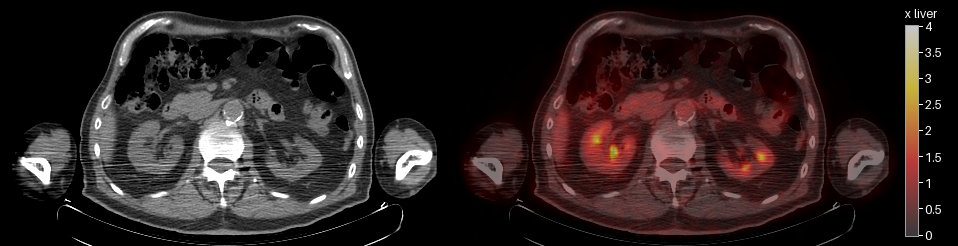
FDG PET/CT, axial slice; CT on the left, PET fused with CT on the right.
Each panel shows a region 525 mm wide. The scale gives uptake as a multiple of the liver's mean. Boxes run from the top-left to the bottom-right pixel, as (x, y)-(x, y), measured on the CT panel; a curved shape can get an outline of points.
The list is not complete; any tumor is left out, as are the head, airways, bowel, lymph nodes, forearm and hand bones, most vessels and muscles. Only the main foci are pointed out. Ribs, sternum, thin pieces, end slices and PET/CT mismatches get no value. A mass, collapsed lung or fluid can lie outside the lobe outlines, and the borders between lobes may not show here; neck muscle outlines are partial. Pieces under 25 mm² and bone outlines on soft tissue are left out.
The slice passes through the abdomen.
Left kidney, (266, 136)-(320, 179), mean uptake 1.2 times the liver's. Right kidney, (128, 121)-(183, 173), mean uptake 1.3 times the liver's. Liver (100, 108)-(117, 160): mean uptake on this slice 0.9 times the whole liver's mean. Pancreas, (174, 90)-(210, 112), mean uptake 0.9 times the liver's. Aorta, (223, 99)-(244, 120), mean uptake 0.9 times the liver's. The inferior vena cava is at (188, 103)-(214, 119), mean uptake 0.8 times the liver's. Left deep back muscles, (228, 183)-(292, 217), mean uptake 0.3 times the liver's. Right deep back muscles, (146, 186)-(216, 217), mean uptake 0.4 times the liver's. The left psoas is at (246, 149)-(249, 160). Right psoas: (191, 147)-(199, 165). Left humerus, (396, 150)-(431, 178), mean uptake 0.2 times the liver's. Right humerus, (21, 157)-(49, 183), mean uptake 0.1 times the liver's. The vertebra is at (199, 133)-(242, 162) and outline (205, 167) (220, 175) (230, 170) (234, 172) (231, 179) (226, 179) (223, 182) (222, 193) (216, 180) (209, 180) (202, 175). Right ribs at (101, 95)-(110, 108) and (95, 118)-(100, 128) and (95, 143)-(99, 155) and (110, 184)-(121, 193) and (150, 192)-(165, 197). The left ribs are at (356, 105)-(362, 118) and (358, 136)-(362, 147) and (349, 164)-(355, 176) and (272, 193)-(288, 197) and (311, 195)-(325, 203).
On PET there is increased uptake at (291, 165)-(295, 169) and (305, 153)-(312, 160), in or next to the left kidney (brightest of these: peak uptake 2.7 times the liver's mean). On PET there is increased uptake at (140, 134)-(148, 144) and (157, 145)-(165, 159), in or next to the right kidney (brightest of these: peak uptake 3.4 times the liver's mean).